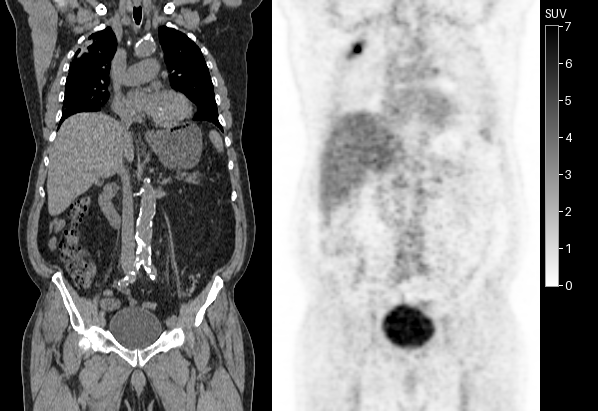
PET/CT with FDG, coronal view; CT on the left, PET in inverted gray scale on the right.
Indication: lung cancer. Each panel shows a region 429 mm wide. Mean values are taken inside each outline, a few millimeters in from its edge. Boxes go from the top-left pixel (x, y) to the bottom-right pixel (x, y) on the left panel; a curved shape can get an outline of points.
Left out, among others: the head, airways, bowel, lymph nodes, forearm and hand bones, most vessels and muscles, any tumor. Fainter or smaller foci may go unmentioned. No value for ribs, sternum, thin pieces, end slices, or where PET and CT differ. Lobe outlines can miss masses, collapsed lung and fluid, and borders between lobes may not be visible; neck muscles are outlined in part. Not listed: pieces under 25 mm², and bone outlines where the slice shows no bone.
The plane lies in the middle of the trunk.
Structures:
Left adrenal gland: (158, 173) to (170, 183)
Urinary bladder: (109, 310) to (160, 346); peak above SUV 7, the top of the scale
Liver: (46, 113) to (119, 215) and (123, 139) to (133, 160); SUVmean 3.3
Left lower lobe: outline (195, 116) (208, 116) (209, 118) (217, 118) (217, 121) (222, 130) (214, 125) (211, 121) (200, 121) (199, 119) (193, 119)
Right lower lobe: outline (81, 103) (96, 105) (100, 108) (96, 112) (71, 113) (59, 125) (62, 113)
Right middle lobe: (62, 84) to (107, 112); SUVmean 0.9
Left upper lobe: (158, 26) to (217, 117); SUVmean 0.8
Right upper lobe: (66, 28) to (116, 87); SUVmean 0.9
Pancreas: (181, 171) to (202, 183); SUVmean 1.1
Spleen: (209, 131) to (222, 151)
Stomach: (148, 124) to (201, 168); SUVmean 0.9
Left thyroid lobe: (143, 0) to (146, 10)
Right thyroid lobe: (126, 0) to (131, 10)
Myocardium: outline (163, 88) (177, 90) (188, 99) (191, 105) (191, 113) (185, 119) (170, 127) (160, 127) (153, 123) (151, 119) (152, 116) (159, 120) (170, 120) (183, 112) (183, 105) (178, 98) (173, 95) (161, 95) (159, 93); SUVmean 1.7
Left atrium: (128, 88) to (158, 113); SUVmean 2.3
Right atrium: (113, 94) to (135, 117); SUVmean 2.8
Left ventricle: (151, 94) to (182, 119); SUVmean 2.7
Aorta: (136, 180) to (155, 258) and (134, 39) to (153, 57); SUVmean 2.3
Left common iliac artery: (142, 259) to (156, 279); SUVmean 3.1
Left external iliac artery: (171, 313) to (176, 320)
Right iliac artery: (118, 270) to (135, 286)
Right common iliac artery: (134, 259) to (141, 267)
Right external iliac artery: (99, 310) to (103, 314)
Left external iliac or femoral vein: (165, 317) to (174, 327)
Right common iliac vein: (122, 265) to (129, 273)
Right external iliac or femoral vein: (100, 315) to (105, 326)
Inferior vena cava: (114, 116) to (133, 260); SUVmean 2.2
Portal and splenic vein: (179, 173) to (186, 175)
Pulmonary artery: (123, 58) to (157, 83); SUVmean 2.3
Right gluteus medius: (42, 293) to (53, 327)
Left gluteus minimus: (210, 295) to (222, 322)
Right gluteus minimus: (53, 287) to (66, 327); SUVmean 1.0
Left iliopsoas: outline (210, 280) (210, 294) (194, 313) (193, 326) (196, 333) (192, 342) (177, 322) (179, 308) (181, 304) (185, 304) (196, 297) and (193, 340) to (208, 371); SUVmean 0.9
Right iliopsoas: (67, 285) to (98, 326) and (63, 349) to (79, 374); SUVmean 0.9
Left hip bone: (139, 328) to (182, 365); SUVmean 1.8
Left ilium: outline (215, 276) (219, 276) (222, 284) (211, 303) (206, 306) (199, 324) (195, 326) (195, 315) (210, 296); SUVmean 1.4
Right ilium, acetabulum and pubic bone: outline (56, 272) (60, 274) (61, 281) (72, 300) (84, 329) (98, 327) (107, 330) (122, 347) (135, 351) (135, 365) (131, 365) (113, 350) (108, 352) (94, 350) (87, 341) (87, 336) (79, 331) (78, 333) (71, 326) (70, 315) (59, 287) (52, 281) (52, 276); SUVmean 1.4
Left clavicle: (164, 2) to (173, 14)
Right clavicle: (96, 4) to (105, 14)
Right femur: (78, 338) to (89, 350)
Right humerus: (55, 0) to (59, 3)
Right ribs: (94, 24) to (103, 31) and (78, 38) to (83, 42) and (68, 51) to (72, 57) and (63, 64) to (68, 70) and (60, 77) to (65, 83) and (59, 92) to (63, 100) and (56, 111) to (60, 121) and (50, 131) to (55, 140) and (45, 156) to (47, 164) and (40, 186) to (44, 194)
Left ribs: (167, 23) to (177, 29) and (188, 34) to (194, 40) and (201, 47) to (206, 53) and (207, 62) to (211, 68) and (212, 77) to (216, 85) and (215, 96) to (219, 104) and (218, 114) to (224, 125) and (225, 137) to (229, 144) and (228, 160) to (231, 168) and (231, 191) to (235, 200)
A focus of increased uptake lies in the chest, right of the midline, next to the right upper lobe, at (79, 43) to (89, 53); peak above SUV 7, the top of the scale.